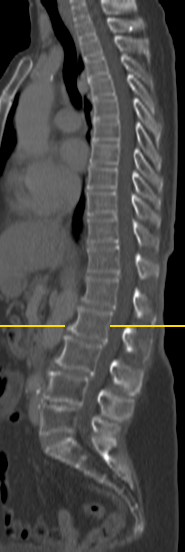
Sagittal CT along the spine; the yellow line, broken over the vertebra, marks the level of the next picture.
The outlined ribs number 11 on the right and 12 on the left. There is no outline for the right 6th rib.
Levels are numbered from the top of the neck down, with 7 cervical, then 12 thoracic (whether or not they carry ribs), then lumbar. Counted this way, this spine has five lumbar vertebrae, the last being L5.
Level: L2.
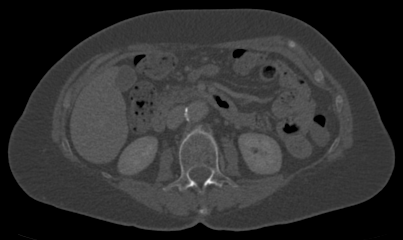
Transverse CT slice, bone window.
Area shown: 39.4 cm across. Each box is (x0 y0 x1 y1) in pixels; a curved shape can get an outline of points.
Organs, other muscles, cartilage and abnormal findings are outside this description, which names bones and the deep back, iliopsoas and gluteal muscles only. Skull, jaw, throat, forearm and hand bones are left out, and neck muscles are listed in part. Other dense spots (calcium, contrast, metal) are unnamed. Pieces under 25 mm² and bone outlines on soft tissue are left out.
Anatomy:
- L2: (163 125 236 190)
- Left rib 10: (336 96 342 107)
- Left rib 11: (329 137 339 150)
- Right rib 11: (62 139 70 150)
- Left paraspinal muscles: (209 185 264 210)
- Right paraspinal muscles: (139 190 198 213)
- Left psoas muscle: (222 137 238 173)
- Right psoas muscle: (159 147 171 178)